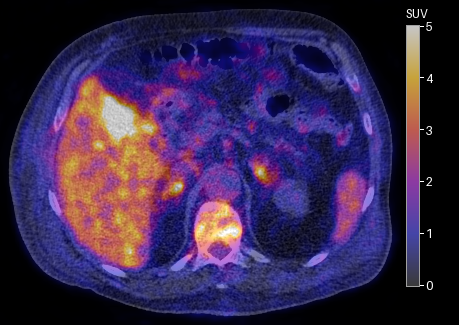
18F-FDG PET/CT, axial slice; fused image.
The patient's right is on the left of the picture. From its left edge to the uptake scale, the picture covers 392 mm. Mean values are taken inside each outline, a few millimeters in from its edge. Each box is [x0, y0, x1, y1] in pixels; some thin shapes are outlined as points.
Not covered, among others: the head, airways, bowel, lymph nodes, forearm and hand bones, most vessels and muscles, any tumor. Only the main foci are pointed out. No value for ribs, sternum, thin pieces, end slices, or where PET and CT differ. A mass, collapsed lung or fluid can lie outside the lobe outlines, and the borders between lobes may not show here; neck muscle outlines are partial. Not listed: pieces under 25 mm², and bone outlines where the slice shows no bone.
The slice passes through the abdomen.
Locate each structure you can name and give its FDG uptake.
Left adrenal gland at [249, 157, 268, 176]. Right adrenal gland at [162, 176, 183, 195]. Left kidney: [272, 179, 309, 216]. Liver, [56, 79, 163, 269], SUVmean 3.1 away from the foci. Pancreas at outline 213,108 221,114 221,119 202,125 197,129 194,138 190,138 189,131 192,130 193,123 199,118 202,111 204,109 209,111 and [262, 136, 302, 155]. Spleen, [335, 171, 365, 238], SUVmean 2.4, below the liver. The stomach is at [159, 89, 191, 113], SUVmean 1.7, below the liver. Aorta, [206, 168, 240, 201], SUVmean 1.6, below the liver. Inferior vena cava at [172, 159, 195, 173]. Portal and splenic vein [190, 123, 249, 144]: SUVmean 1.4, below the liver. Left deep back muscles, [227, 265, 297, 292], SUVmean 0.6. The right deep back muscles are at [139, 268, 215, 295], SUVmean 0.5. Vertebra, [193, 202, 249, 269], SUVmean 3.6. The right ribs are at [55, 108, 64, 128] and [49, 189, 58, 213] and [170, 255, 190, 270] and [102, 265, 124, 275]. The left ribs are at [347, 74, 358, 88] and [364, 113, 371, 133] and [364, 186, 374, 208] and [247, 250, 269, 261] and [305, 253, 328, 265].
Focal uptake in the liver, at [102, 97, 135, 139]: peak above SUV 5, the top of the scale. There is a focus of increased uptake at the edge of the liver (peak above SUV 5, the top of the scale), at [143, 125, 151, 131].